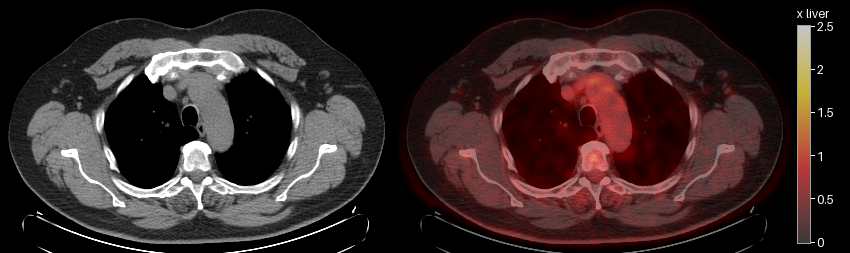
[18F]FDG PET/CT, axial view; CT on the left, PET fused with CT on the right.
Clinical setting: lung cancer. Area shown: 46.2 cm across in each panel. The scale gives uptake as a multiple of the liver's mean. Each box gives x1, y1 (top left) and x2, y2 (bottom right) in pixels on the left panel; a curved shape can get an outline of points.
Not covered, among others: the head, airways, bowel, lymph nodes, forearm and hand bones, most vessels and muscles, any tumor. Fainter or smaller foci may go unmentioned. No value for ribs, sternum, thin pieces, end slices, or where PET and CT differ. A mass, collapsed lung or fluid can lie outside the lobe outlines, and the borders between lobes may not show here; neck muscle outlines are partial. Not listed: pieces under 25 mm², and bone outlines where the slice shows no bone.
Thoracic level.
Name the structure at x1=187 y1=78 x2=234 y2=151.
Aorta, mean uptake 0.7 times the liver's.
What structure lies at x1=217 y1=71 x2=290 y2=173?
Left upper lobe, mean uptake 0.3 times the liver's.
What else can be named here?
Left deep back muscles: x1=203 y1=189 x2=229 y2=208; mean uptake 0.5 times the liver's
Left scapula: outline 323,144 334,145 335,149 323,153 313,171 298,179 287,191 283,200 277,200 276,198 286,186 314,167 319,148
Vertebrae (parts of three levels): x1=186 y1=142 x2=206 y2=147 and x1=184 y1=147 x2=209 y2=171 and x1=182 y1=177 x2=190 y2=182 and x1=203 y1=177 x2=211 y2=183 and x1=182 y1=182 x2=203 y2=208 and x1=210 y1=184 x2=226 y2=193 and x1=167 y1=187 x2=182 y2=196; mean uptake 0.9 times the liver's
Right scapula: outline 68,149 77,151 79,163 84,173 108,189 124,203 123,206 115,205 112,202 112,196 105,188 89,181 82,174 78,162 73,157 64,156 61,153
Right upper lobe: x1=104 y1=75 x2=197 y2=177; mean uptake 0.3 times the liver's
Left lower lobe: x1=217 y1=160 x2=270 y2=184
Right clavicle: x1=169 y1=71 x2=177 y2=77
Sternum: x1=169 y1=48 x2=222 y2=69
Right deep back muscles: x1=166 y1=188 x2=194 y2=212; mean uptake 0.6 times the liver's
Left ribs: x1=257 y1=69 x2=273 y2=84 and x1=291 y1=106 x2=298 y2=126 and x1=287 y1=139 x2=296 y2=158 and outline 280,175 280,179 274,185 257,193 229,191 215,179 241,186 252,186
Right ribs: x1=117 y1=76 x2=131 y2=93 and x1=97 y1=112 x2=103 y2=132 and x1=105 y1=148 x2=116 y2=169 and outline 180,167 184,173 162,197 138,197 124,191 114,181 119,180 140,189 153,189 174,178 180,172
Right lower lobe: x1=127 y1=165 x2=175 y2=187
Left clavicle: x1=218 y1=72 x2=224 y2=79